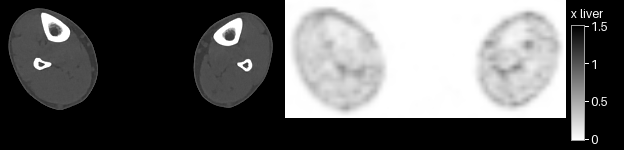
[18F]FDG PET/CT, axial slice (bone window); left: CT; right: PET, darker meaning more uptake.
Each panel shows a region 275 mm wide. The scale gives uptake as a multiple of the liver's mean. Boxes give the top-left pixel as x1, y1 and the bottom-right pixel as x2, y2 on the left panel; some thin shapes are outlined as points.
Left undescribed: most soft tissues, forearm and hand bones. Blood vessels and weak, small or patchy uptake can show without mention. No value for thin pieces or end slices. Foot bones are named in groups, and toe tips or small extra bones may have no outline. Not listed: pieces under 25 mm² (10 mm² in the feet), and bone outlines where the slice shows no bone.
The slice passes through the lower legs.
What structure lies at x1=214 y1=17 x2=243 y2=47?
Left tibia, mean uptake 0.1 times the liver's.
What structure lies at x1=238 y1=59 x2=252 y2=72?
Left fibula.
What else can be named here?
Right fibula: x1=32 y1=57 x2=51 y2=70
Right tibia: x1=40 y1=13 x2=70 y2=44; mean uptake 0.1 times the liver's